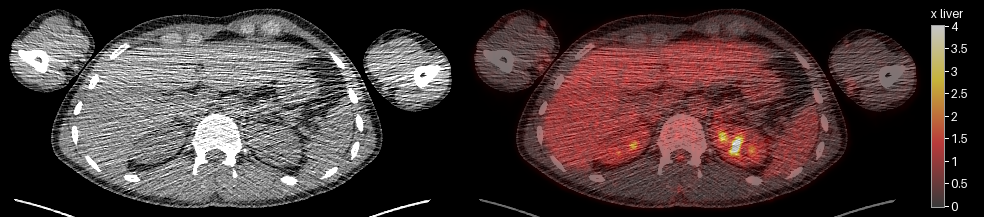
PET/CT with FDG, axial slice; left: CT; right: fused PET/CT.
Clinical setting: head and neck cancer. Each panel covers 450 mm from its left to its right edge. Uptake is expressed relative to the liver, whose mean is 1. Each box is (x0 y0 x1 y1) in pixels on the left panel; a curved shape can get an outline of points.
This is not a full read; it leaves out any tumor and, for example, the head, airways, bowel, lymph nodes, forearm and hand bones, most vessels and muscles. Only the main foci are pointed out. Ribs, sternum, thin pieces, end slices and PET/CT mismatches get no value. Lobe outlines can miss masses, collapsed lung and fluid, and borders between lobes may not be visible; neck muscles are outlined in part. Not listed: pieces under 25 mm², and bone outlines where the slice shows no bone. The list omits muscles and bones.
Abdominal level.
| Structure | Location | Uptake |
|---|---|---|
| right adrenal gland | (181 121 189 125) | - |
| left kidney | (247 124 297 165) | mean uptake 2.0 times the liver's |
| right kidney | (135 131 183 162) | mean uptake 1.4 times the liver's |
| liver | (78 45 304 173) | mean uptake on this slice 1.0 times the whole liver's mean |
| pancreas | (264 103 275 111) and (288 114 293 119) | - |
| spleen | (298 101 350 176) | mean uptake 0.8 times the liver's |
| stomach | (276 68 318 107) | mean uptake 0.7 times the liver's |
| aorta | (224 101 243 117) | mean uptake 0.8 times the liver's |
| inferior vena cava | (176 101 203 120) | mean uptake 0.8 times the liver's |
| portal and splenic vein | (288 120 298 128) | - |
Increased uptake in or close to the left kidney lies at (253 131 262 142) and (263 135 278 156); highest among them: peak above 4 times the liver's mean, the top of the scale. Increased uptake in or close to the right kidney lies at (165 142 171 148); peak uptake 2.7 times the liver's mean.